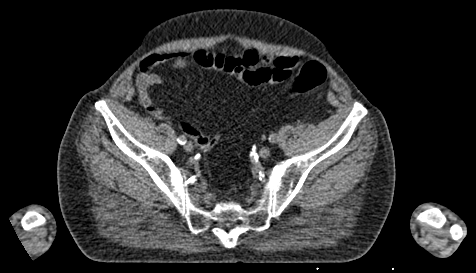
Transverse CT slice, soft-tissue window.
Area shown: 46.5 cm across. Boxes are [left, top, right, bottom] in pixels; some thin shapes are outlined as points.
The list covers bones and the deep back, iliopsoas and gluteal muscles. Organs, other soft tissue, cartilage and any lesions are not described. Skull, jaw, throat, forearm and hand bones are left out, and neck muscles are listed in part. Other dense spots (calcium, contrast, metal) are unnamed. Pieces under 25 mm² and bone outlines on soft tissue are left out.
Pelvic level.
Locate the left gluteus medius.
Outline 366,135 373,136 373,155 353,185 330,202 303,205 301,199 317,179 348,158.
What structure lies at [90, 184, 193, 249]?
Right gluteus maximus.
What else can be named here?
Right gluteus medius: outline 84,127 91,132 101,152 136,176 156,195 152,198 133,197 114,186 103,185 93,177 81,154 80,135
Right gluteus minimus: outline 95,115 102,119 109,137 139,162 145,170 145,177 133,172 101,145 90,125
Left iliopsoas: [277, 107, 343, 155]
Right ilium: outline 98,101 105,101 109,111 133,138 163,153 173,162 182,178 183,211 175,206 140,162 113,140 106,119 95,106
Left ilium: outline 355,102 359,102 366,112 350,138 318,161 285,208 277,215 272,214 272,187 278,167 287,159 311,152 331,138 351,117
Sacrum: outline 274,170 269,207 273,215 265,229 246,229 237,236 236,245 229,248 212,231 217,223 213,218 205,221 208,228 203,231 196,234 190,231 184,215 186,193 189,202 203,212 211,212 218,204 236,204 251,212 260,206 264,187
Left gluteus minimus: outline 361,122 365,132 359,145 314,174 312,172 318,162 339,150
Left gluteus maximus: [267, 198, 359, 248]
Right iliopsoas: [113, 106, 174, 152]